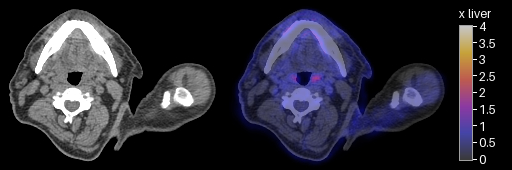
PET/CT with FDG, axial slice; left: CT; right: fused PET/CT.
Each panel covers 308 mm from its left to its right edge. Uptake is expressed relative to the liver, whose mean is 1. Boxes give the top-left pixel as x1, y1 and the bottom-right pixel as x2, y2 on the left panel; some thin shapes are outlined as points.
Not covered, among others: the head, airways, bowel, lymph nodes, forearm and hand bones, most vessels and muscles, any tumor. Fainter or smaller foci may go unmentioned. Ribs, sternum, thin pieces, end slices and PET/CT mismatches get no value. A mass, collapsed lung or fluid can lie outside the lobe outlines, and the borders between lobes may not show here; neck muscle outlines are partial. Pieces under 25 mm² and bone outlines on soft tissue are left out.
Level of the upper cervical spine.
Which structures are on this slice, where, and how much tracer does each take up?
Left clavicle: x1=161 y1=92 x2=169 y2=107. Left scapula x1=174 y1=88 x2=192 y2=106: mean uptake 0.5 times the liver's. Cervical vertebra x1=54 y1=88 x2=92 y2=122: mean uptake 0.6 times the liver's.
A focus of increased uptake lies at the level of the upper neck, left of the midline, in front of the spine, at x1=83 y1=76 x2=90 y2=81; peak uptake 1.9 times the liver's mean.